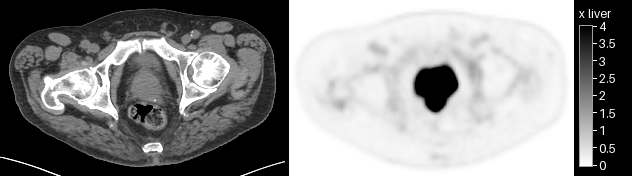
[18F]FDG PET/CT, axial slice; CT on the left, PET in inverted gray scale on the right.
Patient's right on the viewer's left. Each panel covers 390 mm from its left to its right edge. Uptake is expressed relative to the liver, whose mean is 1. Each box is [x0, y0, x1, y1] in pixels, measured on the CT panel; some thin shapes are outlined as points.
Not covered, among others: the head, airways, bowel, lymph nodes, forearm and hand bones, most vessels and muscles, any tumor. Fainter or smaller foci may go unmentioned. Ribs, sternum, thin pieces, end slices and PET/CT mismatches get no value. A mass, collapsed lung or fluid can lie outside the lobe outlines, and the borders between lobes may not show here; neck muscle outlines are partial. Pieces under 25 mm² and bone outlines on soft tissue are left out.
Pelvic level.
[{"structure": "urinary bladder", "location": "[130, 54, 160, 71]", "uptake": "peak above 4 times the liver's mean, the top of the scale"}, {"structure": "left femoral artery", "location": "[191, 31, 199, 38]"}, {"structure": "right femoral artery", "location": "[80, 40, 89, 47]"}, {"structure": "left femoral vein", "location": "[181, 34, 191, 44]"}, {"structure": "right femoral vein", "location": "[88, 44, 99, 51]"}, {"structure": "left gluteus maximus", "location": "[170, 99, 253, 151]", "uptake": "mean uptake 0.2 times the liver's"}, {"structure": "right gluteus maximus", "location": "outline 43,114 72,117 90,125 110,129 131,143 135,155 130,158 123,157 86,144 54,127 46,121", "uptake": "mean uptake 0.2 times the liver's"}, {"structure": "left gluteus medius", "location": "[235, 88, 246, 99]"}, {"structure": "left iliopsoas", "location": "[200, 34, 225, 53]", "uptake": "mean uptake 0.3 times the liver's"}, {"structure": "right iliopsoas", "location": "[61, 51, 79, 66]", "uptake": "mean uptake 0.3 times the liver's"}, {"structure": "left hip bone", "location": "outline 161,38 178,50 197,52 197,57 187,66 187,77 192,82 214,86 215,89 189,103 183,108 182,113 179,106 183,90 177,63 159,55 151,48 143,47 144,40", "uptake": "mean uptake 0.7 times the liver's"}, {"structure": "right hip bone", "location": "outline 127,40 137,40 140,47 132,51 121,64 112,65 108,70 109,99 117,113 115,118 79,102 97,90 97,77 90,68 106,59 119,41", "uptake": "mean uptake 0.7 times the liver's"}, {"structure": "coccyx or lowest sacrum", "location": "[143, 142, 162, 151]", "uptake": "mean uptake 0.3 times the liver's"}, {"structure": "left femur", "location": "[191, 52, 229, 87]", "uptake": "mean uptake 0.2 times the liver's"}, {"structure": "right femur", "location": "[41, 68, 97, 110]", "uptake": "mean uptake 0.4 times the liver's"}]
On PET there is increased uptake at [124, 64, 169, 112], in or next to the urinary bladder (peak above 4 times the liver's mean, the top of the scale). The bladder's uptake reaches beyond its CT outline.